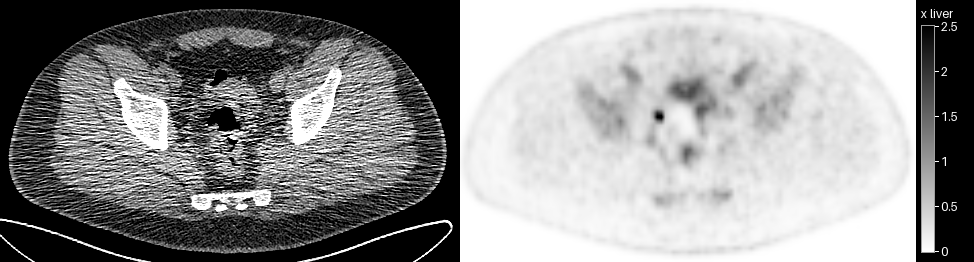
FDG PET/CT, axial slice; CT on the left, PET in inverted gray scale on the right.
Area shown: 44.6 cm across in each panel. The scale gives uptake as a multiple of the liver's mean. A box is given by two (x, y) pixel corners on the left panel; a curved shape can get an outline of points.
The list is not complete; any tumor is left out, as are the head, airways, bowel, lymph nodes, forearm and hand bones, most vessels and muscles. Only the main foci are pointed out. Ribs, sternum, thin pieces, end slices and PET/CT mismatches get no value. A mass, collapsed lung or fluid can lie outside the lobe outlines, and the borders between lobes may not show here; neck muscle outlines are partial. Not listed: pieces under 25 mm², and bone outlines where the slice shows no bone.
Pelvic level.
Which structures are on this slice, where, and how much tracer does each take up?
[{"structure": "left external iliac artery", "location": "(283, 65)-(291, 73)"}, {"structure": "right external iliac artery", "location": "(159, 63)-(168, 73)"}, {"structure": "left external iliac vein", "location": "(269, 70)-(285, 92)", "uptake": "about 1.2 x liver"}, {"structure": "right external iliac vein", "location": "(166, 70)-(181, 87)"}, {"structure": "left gluteus maximus", "location": "(274, 137)-(413, 213)", "uptake": "about 0.2 x liver"}, {"structure": "right gluteus maximus", "location": "(55, 133)-(188, 216)", "uptake": "about 0.2 x liver"}, {"structure": "left gluteus medius", "location": "(323, 57)-(407, 152)", "uptake": "about 0.3 x liver"}, {"structure": "right gluteus medius", "location": "(60, 71)-(107, 142)", "uptake": "about 0.3 x liver"}, {"structure": "left gluteus minimus", "location": "(329, 67)-(355, 132)", "uptake": "about 0.2 x liver"}, {"structure": "right gluteus minimus", "location": "outline (95, 76) (104, 77) (114, 107) (136, 141) (115, 132) (100, 112) (92, 92)", "uptake": "about 0.2 x liver"}, {"structure": "left iliopsoas muscle", "location": "(285, 42)-(341, 96)", "uptake": "about 0.4 x liver"}, {"structure": "right iliopsoas muscle", "location": "(109, 51)-(165, 96)", "uptake": "about 0.3 x liver"}, {"structure": "left iliac bone", "location": "(291, 68)-(341, 144)", "uptake": "about 0.7 x liver"}, {"structure": "right iliac bone", "location": "(114, 79)-(167, 150)", "uptake": "about 0.8 x liver"}, {"structure": "sacrum", "location": "(191, 190)-(270, 210)", "uptake": "about 0.6 x liver"}]
There is also increased uptake at (196, 113)-(202, 119) (peak above the display maximum of 2.5 x liver), outside the named organs.